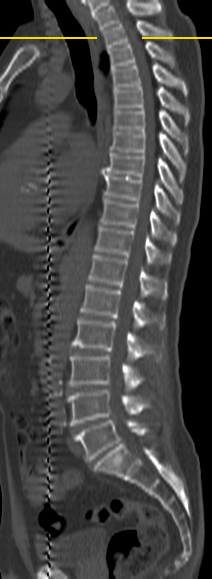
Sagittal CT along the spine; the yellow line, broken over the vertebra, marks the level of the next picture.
The line crosses the T2 vertebral body.
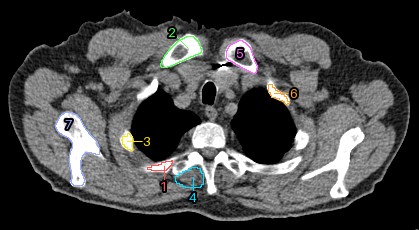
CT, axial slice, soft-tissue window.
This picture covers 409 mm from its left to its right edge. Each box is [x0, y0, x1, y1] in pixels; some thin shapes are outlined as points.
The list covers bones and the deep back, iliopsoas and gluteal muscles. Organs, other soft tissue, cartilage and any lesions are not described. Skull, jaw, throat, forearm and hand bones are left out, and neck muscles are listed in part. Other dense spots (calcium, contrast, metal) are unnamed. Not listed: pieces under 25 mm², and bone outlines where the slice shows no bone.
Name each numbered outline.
1: right rib
2: right clavicle
3: right rib
4: right deep back muscles
5: left clavicle
6: left rib
7: right scapula
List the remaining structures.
T2 vertebra: [191, 122, 224, 147] and [193, 159, 220, 192]
Part of T3: [216, 151, 243, 175] and [173, 153, 201, 174]
Left scapula: outline 354,127 358,127 364,137 349,153 344,181 347,193 335,197 331,194 338,177 335,170 328,169 305,177 332,159 342,134
Left deep back muscles: [216, 168, 243, 189]
Right rib: [138, 81, 157, 100]
Left ribs: [295, 131, 307, 149] and outline 229,152 262,165 283,164 296,158 300,160 286,172 268,174 270,169 246,169